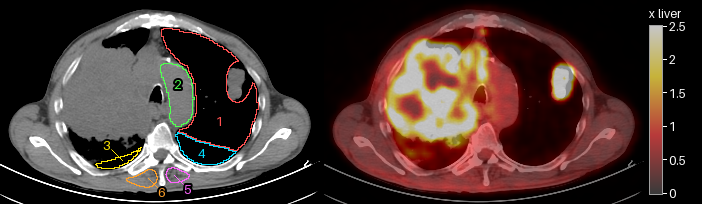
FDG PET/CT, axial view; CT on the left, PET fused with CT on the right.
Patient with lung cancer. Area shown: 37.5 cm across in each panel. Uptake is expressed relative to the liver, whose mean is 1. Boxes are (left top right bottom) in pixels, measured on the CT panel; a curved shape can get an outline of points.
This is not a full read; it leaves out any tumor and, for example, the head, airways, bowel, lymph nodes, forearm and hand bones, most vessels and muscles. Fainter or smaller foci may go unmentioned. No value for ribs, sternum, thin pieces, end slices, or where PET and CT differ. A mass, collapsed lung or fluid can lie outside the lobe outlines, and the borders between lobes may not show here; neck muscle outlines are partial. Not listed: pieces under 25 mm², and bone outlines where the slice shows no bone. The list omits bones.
The slice passes through the chest.
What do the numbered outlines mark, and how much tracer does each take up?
1: upper lobe of the left lung, about 0.2 x liver
2: aorta, about 0.8 x liver
3: lower lobe of the right lung
4: lower lobe of the left lung, about 0.2 x liver
5: left paraspinal muscles, about 0.5 x liver
6: right paraspinal muscles, about 0.6 x liver
Focal uptake in the left lung field, in or next to the upper lobe of the left lung, at (228 63 250 99): peak above the display maximum of 2.5 x liver. An area of increased uptake lies in the chest, right of the midline, covering (61 38 164 146); peak above the display maximum of 2.5 x liver.